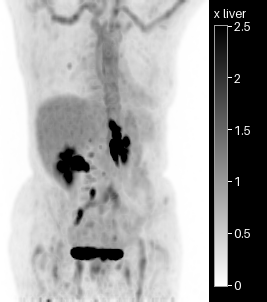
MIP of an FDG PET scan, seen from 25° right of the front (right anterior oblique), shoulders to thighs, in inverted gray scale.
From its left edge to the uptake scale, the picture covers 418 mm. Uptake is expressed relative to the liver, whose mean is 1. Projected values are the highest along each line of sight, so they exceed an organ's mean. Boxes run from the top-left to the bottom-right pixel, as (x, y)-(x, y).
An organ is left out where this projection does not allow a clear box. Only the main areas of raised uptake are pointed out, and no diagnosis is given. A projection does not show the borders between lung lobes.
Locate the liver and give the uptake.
At (34, 95)-(143, 177); projected value about 1.1 x the liver's mean.
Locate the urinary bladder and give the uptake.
At (78, 246)-(125, 262); peak above 2.5 times the liver's mean, the top of the scale.
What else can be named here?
Right kidney: (48, 144)-(83, 195); peak above 2.5 times the liver's mean, the top of the scale
Left kidney: (105, 119)-(134, 170); peak above 2.5 times the liver's mean, the top of the scale
A focus of increased uptake lies in the lower neck or upper chest, right of the midline, at (72, 14)-(78, 20); peak uptake 1.6 times the liver's mean.
Further areas of uptake project over the abdomen or pelvis at (70, 246)-(80, 259), (76, 209)-(83, 222) and (89, 189)-(95, 197); brightest of these: peak above 2.5 times the liver's mean, the top of the scale.